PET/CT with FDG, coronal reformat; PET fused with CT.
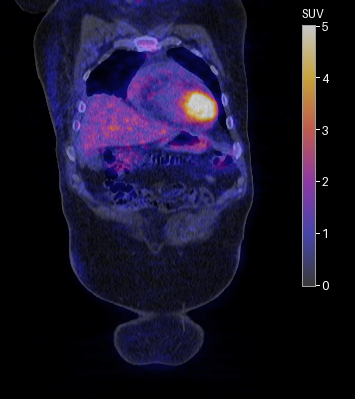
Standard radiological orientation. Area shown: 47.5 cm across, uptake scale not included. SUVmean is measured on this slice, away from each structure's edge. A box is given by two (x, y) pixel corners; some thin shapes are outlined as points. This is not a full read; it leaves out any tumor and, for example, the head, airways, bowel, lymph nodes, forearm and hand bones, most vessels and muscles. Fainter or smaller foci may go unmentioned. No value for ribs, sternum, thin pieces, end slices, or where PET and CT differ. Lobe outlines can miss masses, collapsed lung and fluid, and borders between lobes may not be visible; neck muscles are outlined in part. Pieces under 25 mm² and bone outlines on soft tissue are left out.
The plane lies in the front part of the trunk.
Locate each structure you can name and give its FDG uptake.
Outlined structures:
- Gallbladder: (84, 150)-(100, 169); SUVmean 1.1
- Liver: (75, 94)-(177, 166); SUVmean 1.8
- Right middle lobe: (86, 71)-(132, 98); SUVmean 0.5
- Left upper lobe: outline (171, 49) (184, 49) (191, 52) (209, 67) (217, 82) (220, 102) (224, 112) (224, 126) (226, 128) (221, 125) (218, 119) (218, 103) (207, 82) (185, 66) (180, 65) (172, 54) (168, 53); SUVmean 0.5
- Right upper lobe: (92, 51)-(143, 74); SUVmean 0.4
- Stomach: (158, 131)-(205, 153); SUVmean 1.4
- Myocardium: (184, 88)-(210, 119); SUVmean 4.5
- Right atrium: (129, 79)-(136, 93)
- Left ventricle: (194, 99)-(206, 115)
- Right ventricle: (152, 81)-(196, 123) and (153, 75)-(156, 78); SUVmean 1.6
- Sternum: (133, 36)-(158, 51)
- Right ribs: (84, 71)-(89, 80) and (79, 101)-(85, 111) and (72, 122)-(79, 130) and (67, 146)-(72, 158)
- Left ribs: (192, 51)-(202, 57) and (211, 66)-(216, 74) and (221, 94)-(226, 106) and (225, 118)-(231, 128) and (233, 142)-(240, 156)